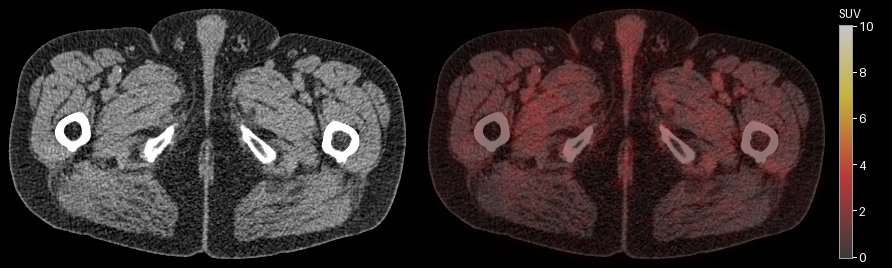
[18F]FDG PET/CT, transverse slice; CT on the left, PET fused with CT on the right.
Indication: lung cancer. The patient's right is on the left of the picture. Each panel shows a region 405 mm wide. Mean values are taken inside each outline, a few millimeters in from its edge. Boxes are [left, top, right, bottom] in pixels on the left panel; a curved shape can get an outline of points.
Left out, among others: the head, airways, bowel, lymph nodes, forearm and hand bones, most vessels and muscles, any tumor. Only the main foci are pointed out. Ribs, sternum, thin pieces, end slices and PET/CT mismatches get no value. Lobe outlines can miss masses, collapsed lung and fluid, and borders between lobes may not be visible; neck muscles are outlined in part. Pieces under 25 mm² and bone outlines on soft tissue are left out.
Pelvis.
The left gluteus maximus is at [239, 171, 355, 238], SUVmean 0.8. The right gluteus maximus is at [59, 165, 173, 232], SUVmean 0.7. Left inferior pubic (ischiopubic) ramus and ischium, [240, 123, 275, 162], SUVmean 0.8. Right inferior pubic (ischiopubic) ramus and ischium [145, 126, 173, 161]: SUVmean 0.9. The left femur is at [322, 121, 359, 161], SUVmean 1.0. Right femur [55, 112, 90, 151]: SUVmean 0.7.